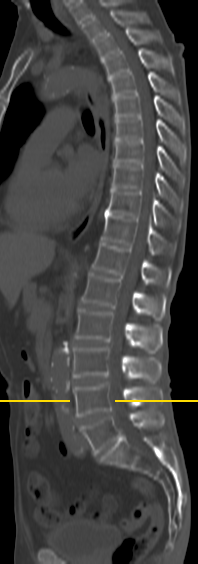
Sagittal CT along the spine; the yellow line, broken over the vertebra, marks the level of the next picture.
Level: L4.
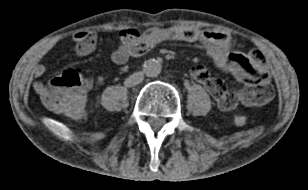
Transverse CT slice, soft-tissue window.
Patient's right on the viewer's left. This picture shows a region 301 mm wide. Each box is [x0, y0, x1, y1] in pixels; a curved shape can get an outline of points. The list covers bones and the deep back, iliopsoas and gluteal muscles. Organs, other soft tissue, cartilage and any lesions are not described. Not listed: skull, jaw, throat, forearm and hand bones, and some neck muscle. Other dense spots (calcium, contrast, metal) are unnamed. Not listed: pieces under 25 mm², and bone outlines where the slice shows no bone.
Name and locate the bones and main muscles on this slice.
Anatomy:
L4 vertebra: [132, 82, 191, 170]
Right ilium: [41, 117, 71, 140]
Left deep back muscles: [163, 137, 214, 178]
Right deep back muscles: [92, 134, 147, 177]
Left psoas: [186, 84, 210, 115]
Right psoas: [103, 85, 128, 110]